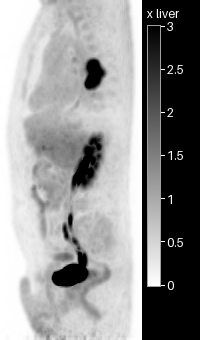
MIP of an FDG PET scan, lateral view, front of the body on the left, from the shoulders to the upper thighs; darker means more uptake.
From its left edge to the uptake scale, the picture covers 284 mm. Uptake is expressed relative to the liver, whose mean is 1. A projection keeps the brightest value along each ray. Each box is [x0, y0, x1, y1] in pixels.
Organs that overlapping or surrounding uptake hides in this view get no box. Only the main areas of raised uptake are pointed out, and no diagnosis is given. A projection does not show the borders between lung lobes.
Organs that stand out:
- Liver: [18, 114, 105, 185]; projected value about 1.2 x the liver's mean
- Urinary bladder: [49, 254, 90, 293]; peak over 3 x liver, where the scale ends
- Kidney region: [68, 132, 106, 195]; peak over 3 x liver, where the scale ends
An area of increased uptake lies at the level of the chest, covering [83, 58, 106, 90]; peak over 3 x liver, where the scale ends.
Further increased uptake at [76, 249, 85, 266], [62, 224, 69, 240], [67, 212, 73, 230] and [71, 237, 81, 250] (highest among them: peak over 3 x liver, where the scale ends) lies outside the named organs, though on this projection it may overlap them.